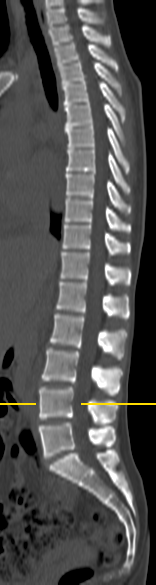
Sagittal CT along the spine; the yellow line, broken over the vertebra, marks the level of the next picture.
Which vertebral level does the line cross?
The line crosses the L4 vertebral body.
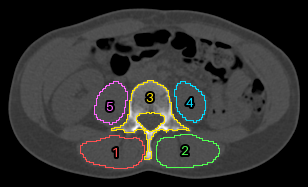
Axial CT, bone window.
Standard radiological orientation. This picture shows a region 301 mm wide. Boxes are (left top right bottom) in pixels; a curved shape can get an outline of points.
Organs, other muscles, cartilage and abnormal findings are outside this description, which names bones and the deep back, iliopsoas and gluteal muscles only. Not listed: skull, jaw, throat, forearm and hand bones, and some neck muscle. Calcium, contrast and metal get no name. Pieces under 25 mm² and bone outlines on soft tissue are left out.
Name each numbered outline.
1: right paraspinal muscles
2: left paraspinal muscles
3: L4
4: left psoas muscle
5: right psoas muscle